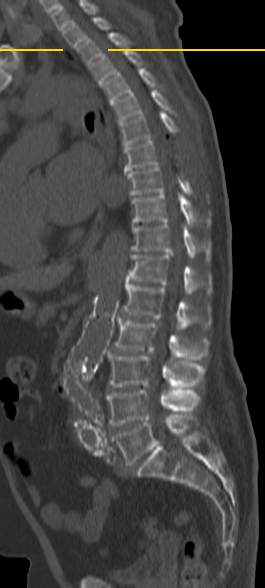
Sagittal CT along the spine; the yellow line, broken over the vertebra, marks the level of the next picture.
The line runs through the body of T3.
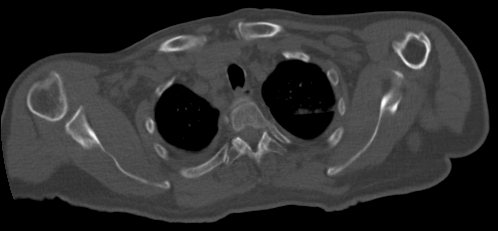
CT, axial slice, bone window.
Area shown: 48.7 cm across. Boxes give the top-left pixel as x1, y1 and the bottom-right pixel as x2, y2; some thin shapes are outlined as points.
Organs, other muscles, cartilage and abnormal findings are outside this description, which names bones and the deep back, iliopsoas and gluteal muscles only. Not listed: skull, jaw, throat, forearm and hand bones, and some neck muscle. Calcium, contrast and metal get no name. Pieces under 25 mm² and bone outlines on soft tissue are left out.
Structures:
- T3 vertebra: x1=231 y1=103 x2=267 y2=130
- Part of T4: x1=252 y1=132 x2=285 y2=160 and x1=226 y1=137 x2=250 y2=165
- Left 1st rib: x1=284 y1=52 x2=308 y2=60
- Left 2nd rib: x1=328 y1=71 x2=337 y2=85
- Left 3rd rib: x1=338 y1=98 x2=344 y2=114
- Left 4th rib: x1=269 y1=124 x2=289 y2=142 and x1=328 y1=127 x2=342 y2=146
- Right 1st rib: x1=155 y1=78 x2=173 y2=96
- Right 2nd rib: x1=146 y1=118 x2=154 y2=133
- Right 3rd rib: x1=155 y1=144 x2=166 y2=159
- Right 4th rib: outline 226,145 227,152 223,160 210,170 194,177 180,173 189,167 197,167 205,163
- Left clavicle: x1=239 y1=22 x2=283 y2=40
- Right clavicle: x1=158 y1=35 x2=204 y2=51
- Left humerus: x1=393 y1=31 x2=430 y2=69
- Right humerus: x1=26 y1=71 x2=70 y2=122
- Left scapula: outline 394,71 403,76 394,113 380,121 372,141 355,159 341,171 329,173 330,167 345,163 370,139 378,120 381,99 392,85
- Right scapula: outline 80,106 104,149 125,171 157,183 167,181 168,186 149,186 127,175 106,152 98,148 87,149 67,133 65,124
- Left deep back muscles: x1=261 y1=154 x2=293 y2=180
- Right deep back muscles: x1=220 y1=158 x2=254 y2=185